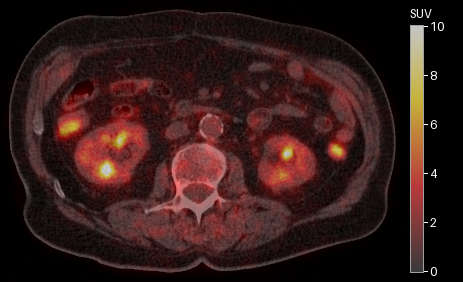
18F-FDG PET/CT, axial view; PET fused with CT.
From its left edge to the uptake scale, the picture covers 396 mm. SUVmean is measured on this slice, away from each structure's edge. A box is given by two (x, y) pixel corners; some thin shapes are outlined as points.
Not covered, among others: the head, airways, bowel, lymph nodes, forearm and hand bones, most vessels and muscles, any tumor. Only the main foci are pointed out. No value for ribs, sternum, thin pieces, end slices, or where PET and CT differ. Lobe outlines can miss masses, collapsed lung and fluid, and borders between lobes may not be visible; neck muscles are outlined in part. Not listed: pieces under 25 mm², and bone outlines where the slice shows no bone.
Abdomen.
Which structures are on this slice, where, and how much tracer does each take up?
Structures:
- Left kidney: (258, 136)-(315, 189); SUVmean 3.5
- Right kidney: (74, 120)-(147, 184); SUVmean 3.8
- Aorta: (198, 114)-(223, 139); SUVmean 1.9
- Inferior vena cava: (165, 122)-(187, 138); SUVmean 1.3
- Left deep back muscles: (205, 205)-(280, 247); SUVmean 1.3
- Right deep back muscles: (113, 211)-(193, 247); SUVmean 1.3
- Left psoas: (230, 159)-(244, 192); SUVmean 1.2
- Right psoas: (154, 163)-(167, 195); SUVmean 1.3
- Vertebra: (145, 143)-(226, 222); SUVmean 2.4
- Right rib: (54, 179)-(63, 195)
Increased uptake in or close to the left kidney lies at (277, 170)-(287, 180) and (281, 144)-(293, 161); highest among them: peak above SUV 10, the top of the scale. On PET there is increased uptake at (95, 159)-(116, 179) and (102, 130)-(129, 148), in or next to the right kidney (highest among them: peak above SUV 10, the top of the scale).
There is increased uptake outside the named organs at (331, 143)-(342, 156) (peak SUV 8.3 in this picture). Uptake is also increased at (59, 120)-(79, 135) (peak SUV 7.0 in this picture).